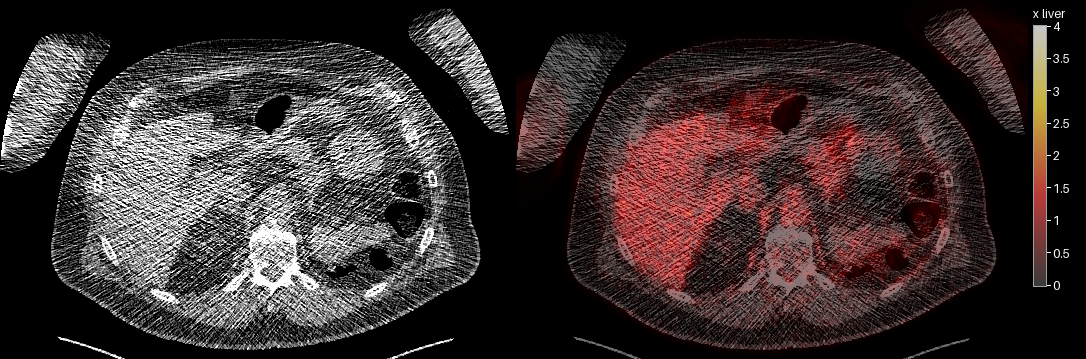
FDG PET/CT, axial view; left: CT; right: fused PET/CT.
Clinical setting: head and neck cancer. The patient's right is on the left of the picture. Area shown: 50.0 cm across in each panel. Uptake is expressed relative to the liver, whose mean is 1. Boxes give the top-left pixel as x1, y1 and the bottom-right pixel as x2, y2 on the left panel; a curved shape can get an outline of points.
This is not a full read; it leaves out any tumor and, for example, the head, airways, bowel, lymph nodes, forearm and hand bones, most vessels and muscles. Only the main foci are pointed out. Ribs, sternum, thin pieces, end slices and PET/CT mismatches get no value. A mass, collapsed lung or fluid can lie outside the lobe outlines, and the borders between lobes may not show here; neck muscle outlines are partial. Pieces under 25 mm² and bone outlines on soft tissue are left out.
Abdominal level.
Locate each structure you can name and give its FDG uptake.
Structures:
- Right adrenal gland: x1=216 y1=203 x2=238 y2=213
- Liver: x1=103 y1=111 x2=257 y2=288 and x1=226 y1=96 x2=246 y2=112; here 1.0 times the whole liver's mean
- Pancreas: x1=278 y1=140 x2=323 y2=193; mean uptake 0.8 times the liver's
- Spleen: x1=307 y1=226 x2=380 y2=264; mean uptake 0.6 times the liver's
- Stomach: x1=328 y1=131 x2=383 y2=181 and x1=250 y1=94 x2=300 y2=150; mean uptake 0.3 times the liver's
- Aorta: x1=262 y1=193 x2=291 y2=224; mean uptake 0.9 times the liver's
- Inferior vena cava: x1=218 y1=180 x2=252 y2=204; mean uptake 0.6 times the liver's
- Portal and splenic vein: x1=187 y1=168 x2=220 y2=186; mean uptake 0.6 times the liver's
- Left deep back muscles: x1=277 y1=291 x2=350 y2=322; mean uptake 0.3 times the liver's
- Right deep back muscles: x1=195 y1=291 x2=265 y2=323; mean uptake 0.2 times the liver's
- Vertebra: x1=251 y1=231 x2=294 y2=292; mean uptake 0.5 times the liver's
- Right ribs: x1=94 y1=175 x2=101 y2=191 and x1=102 y1=236 x2=116 y2=263 and x1=225 y1=275 x2=243 y2=290 and x1=153 y1=290 x2=177 y2=302
- Left ribs: x1=428 y1=170 x2=436 y2=185 and x1=420 y1=226 x2=432 y2=251 and x1=303 y1=276 x2=317 y2=288 and x1=366 y1=282 x2=385 y2=295